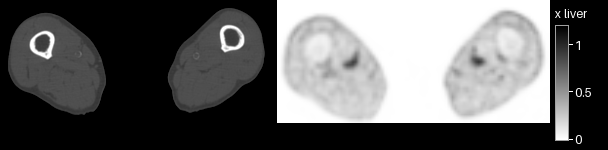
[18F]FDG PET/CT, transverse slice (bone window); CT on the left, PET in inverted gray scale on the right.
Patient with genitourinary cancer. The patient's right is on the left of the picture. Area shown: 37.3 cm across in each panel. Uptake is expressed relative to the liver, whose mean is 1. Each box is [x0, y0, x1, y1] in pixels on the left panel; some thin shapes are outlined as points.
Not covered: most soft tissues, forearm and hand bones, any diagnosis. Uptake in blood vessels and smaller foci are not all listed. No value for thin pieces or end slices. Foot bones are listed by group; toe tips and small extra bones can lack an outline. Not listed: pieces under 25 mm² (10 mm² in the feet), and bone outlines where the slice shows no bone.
Thigh level.
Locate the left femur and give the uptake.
At [219, 24, 244, 52]; mean uptake 0.1 times the liver's.
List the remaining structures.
Right femur: [29, 30, 55, 59]; mean uptake 0.1 times the liver's